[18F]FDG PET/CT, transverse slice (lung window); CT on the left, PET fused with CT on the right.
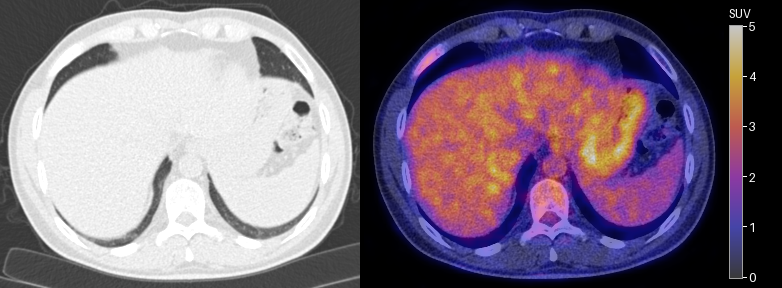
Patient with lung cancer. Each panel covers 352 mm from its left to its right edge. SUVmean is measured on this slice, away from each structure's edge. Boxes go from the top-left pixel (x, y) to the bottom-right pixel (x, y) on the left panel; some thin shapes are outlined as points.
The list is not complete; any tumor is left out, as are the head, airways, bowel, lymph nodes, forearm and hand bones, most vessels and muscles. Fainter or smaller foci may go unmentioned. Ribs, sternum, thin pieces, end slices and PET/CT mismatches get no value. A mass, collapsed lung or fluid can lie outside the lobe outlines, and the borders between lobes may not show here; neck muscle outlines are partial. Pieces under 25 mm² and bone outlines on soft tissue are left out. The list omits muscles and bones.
Level of the lung bases and upper abdomen.
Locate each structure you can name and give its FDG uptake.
Liver, (42, 50) to (258, 236), SUVmean 3.0. The left lower lobe is at outline (208, 174) (228, 210) (252, 226) (279, 226) (292, 220) (318, 191) (312, 205) (292, 228) (278, 236) (254, 239) (234, 230) (223, 219) (209, 196) and outline (279, 63) (280, 66) (285, 64) (298, 69) (310, 86) (313, 97) (296, 82) (260, 76) (266, 70) (275, 69), SUVmean 0.8, well below the liver. The right lower lobe is at outline (165, 157) (168, 157) (168, 159) (171, 161) (171, 165) (170, 166) (170, 171) (168, 172) (167, 176) (165, 177) (164, 183) (162, 184) (162, 193) (161, 197) (159, 198) (158, 206) (156, 207) (155, 213) (151, 217) (150, 222) (145, 227) (144, 231) (136, 239) (132, 240) (131, 242) (125, 243) (124, 245) (119, 245) (118, 246) (103, 246) (99, 245) (98, 243) (91, 242) (90, 240) (86, 239) (85, 237) (83, 237) (81, 234) (77, 233) (73, 228) (71, 228) (71, 226) (68, 225) (60, 217) (60, 215) (57, 213) (57, 211) (58, 211) (61, 214) (61, 216) (73, 227) (75, 231) (79, 231) (82, 234) (88, 235) (89, 237) (113, 238) (114, 237) (119, 237) (120, 235) (124, 235) (126, 232) (130, 231) (131, 229) (133, 229) (142, 220) (142, 218) (145, 216) (146, 212) (148, 211) (149, 206) (151, 205) (151, 200) (152, 199) (152, 178) (154, 177) (154, 174) (156, 173) (156, 170) (159, 168) (160, 163) (162, 162) (163, 158) and (45, 97) to (51, 108). Right middle lobe outline (102, 43) (110, 44) (118, 52) (118, 59) (75, 74) (53, 96) (48, 96) (55, 75) (63, 67): SUVmean 0.5, well below the liver. The left upper lobe is at (252, 37) to (296, 73). Spleen (217, 146) to (318, 225): SUVmean 2.2, below the liver. Stomach (208, 83) to (290, 177): SUVmean 3.6, above the liver. Aorta, (179, 154) to (202, 177), SUVmean 2.4, below the liver. Inferior vena cava at (154, 135) to (170, 151).